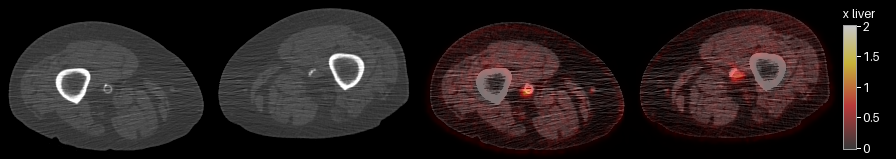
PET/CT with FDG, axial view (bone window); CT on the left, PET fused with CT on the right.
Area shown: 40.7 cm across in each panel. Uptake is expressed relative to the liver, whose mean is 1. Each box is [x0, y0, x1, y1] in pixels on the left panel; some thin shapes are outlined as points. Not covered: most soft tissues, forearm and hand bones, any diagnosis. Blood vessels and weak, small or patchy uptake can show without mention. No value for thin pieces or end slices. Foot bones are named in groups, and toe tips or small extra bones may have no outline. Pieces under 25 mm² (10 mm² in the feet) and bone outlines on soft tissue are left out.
Thigh level.
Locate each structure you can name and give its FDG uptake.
[{"structure": "left femur", "location": "[328, 53, 364, 90]", "uptake": "mean uptake 0.1 times the liver's"}, {"structure": "right femur", "location": "[55, 67, 90, 104]", "uptake": "mean uptake 0.1 times the liver's"}]